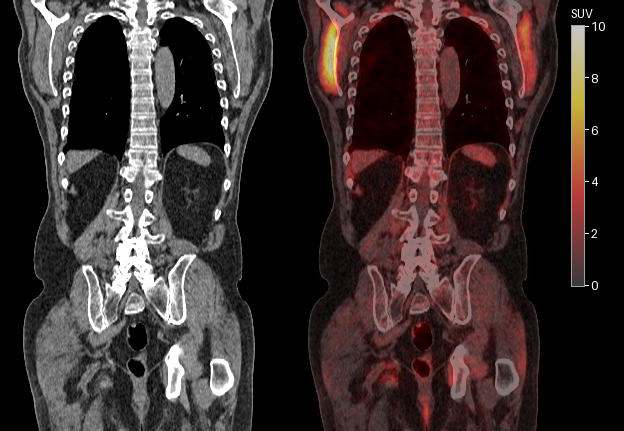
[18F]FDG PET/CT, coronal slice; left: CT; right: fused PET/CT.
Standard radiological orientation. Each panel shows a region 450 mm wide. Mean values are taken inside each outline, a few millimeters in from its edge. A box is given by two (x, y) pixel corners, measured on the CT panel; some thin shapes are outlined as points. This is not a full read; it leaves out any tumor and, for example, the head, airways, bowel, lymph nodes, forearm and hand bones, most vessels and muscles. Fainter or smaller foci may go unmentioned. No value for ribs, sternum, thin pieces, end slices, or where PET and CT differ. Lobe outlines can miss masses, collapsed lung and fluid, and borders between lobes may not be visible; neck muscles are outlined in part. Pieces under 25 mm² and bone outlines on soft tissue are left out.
The plane lies in the back part of the trunk.
Structures:
- Liver: (66, 150)-(98, 171); SUVmean about 2.0
- Left lower lobe: (160, 30)-(223, 153); SUVmean about 0.5
- Right lower lobe: (64, 41)-(129, 158); SUVmean about 0.6
- Left upper lobe: (160, 19)-(196, 44) and (209, 56)-(211, 61); SUVmean about 0.6
- Right upper lobe: (75, 17)-(122, 65); SUVmean about 0.6
- Spleen: (177, 144)-(210, 166); SUVmean about 2.3
- Aorta: (155, 47)-(174, 108); SUVmean about 1.3
- Right deep back muscles: (100, 260)-(107, 267)
- Left gluteus maximus: (228, 328)-(238, 357) and (218, 418)-(223, 430)
- Right gluteus maximus: (37, 298)-(79, 430); SUVmean about 0.8
- Left gluteus medius: (186, 262)-(232, 357); SUVmean about 1.1
- Right gluteus medius: (70, 270)-(86, 318); SUVmean about 0.9
- Left ilium: (168, 255)-(194, 323); SUVmean about 1.2
- Left hip bone: (166, 345)-(183, 398); SUVmean about 1.1
- Right ilium: (82, 266)-(104, 333); SUVmean about 1.1
- Sacrum: (142, 277)-(168, 319) and (103, 285)-(124, 325) and (124, 294)-(143, 314); SUVmean about 1.1
- Left femur: (210, 358)-(233, 394); SUVmean about 0.4
- Left scapula: outline (203, 0) (230, 0) (231, 2) (233, 2) (235, 6) (235, 10) (234, 12) (232, 13) (232, 16) (231, 17) (231, 25) (230, 27) (231, 28) (231, 38) (232, 39) (232, 46) (234, 49) (234, 53) (235, 54) (235, 59) (237, 62) (237, 68) (238, 69) (238, 93) (237, 94) (237, 96) (235, 96) (233, 92) (236, 86) (238, 85) (238, 73) (237, 72) (237, 69) (236, 68) (236, 62) (235, 61) (235, 58) (233, 55) (233, 51) (232, 50) (232, 45) (230, 42) (230, 39) (228, 36) (228, 34) (227, 33) (227, 30) (223, 22) (221, 20) (221, 19) (220, 18) (218, 18) (218, 17) (216, 16) (216, 15) (214, 14) (213, 12) (210, 12) (210, 11) (208, 10) (207, 8) (206, 8) (206, 7) (203, 3); SUVmean about 0.9
- Right scapula: outline (31, 0) (44, 0) (45, 8) (56, 17) (62, 17) (65, 13) (68, 15) (66, 20) (56, 26) (50, 47) (50, 78) (56, 95) (54, 95) (51, 87) (48, 70) (51, 28) (42, 13) (36, 6) (32, 5); SUVmean about 1.1
- Vertebrae (parts of 18 levels): (128, 0)-(137, 3) and (145, 0)-(152, 3) and (115, 0)-(135, 12) and (147, 0)-(167, 12) and (126, 13)-(140, 29) and (147, 13)-(156, 23) and (130, 30)-(151, 44) and (130, 45)-(151, 57) and (131, 58)-(150, 72) and (131, 73)-(151, 85) and (131, 86)-(152, 100) and (131, 101)-(154, 113) and (131, 116)-(156, 130) and (130, 133)-(156, 147) and (128, 150)-(156, 166) and (125, 167)-(136, 181) and (143, 169)-(158, 186) and (123, 189)-(130, 201) and (145, 189)-(151, 201) and (106, 206)-(132, 235) and (138, 208)-(155, 231) and (115, 227)-(165, 259) and (115, 245)-(147, 274) and (133, 264)-(151, 282) and (112, 266)-(130, 284); SUVmean about 1.8
- Right ribs: (109, 2)-(113, 5) and (85, 13)-(102, 21) and (108, 13)-(126, 20) and (73, 26)-(82, 36) and (123, 30)-(129, 36) and (68, 41)-(75, 51) and (127, 41)-(129, 48) and (66, 56)-(72, 66) and (63, 71)-(70, 81) and (63, 88)-(70, 98) and (62, 105)-(68, 117) and (61, 127)-(66, 138) and (59, 152)-(63, 164) and (120, 169)-(124, 175) and (61, 178)-(67, 188)
- Left ribs: (168, 4)-(172, 6) and (161, 13)-(173, 18) and (184, 17)-(201, 27) and (153, 28)-(157, 36) and (205, 34)-(213, 42) and (152, 39)-(155, 48) and (213, 49)-(220, 57) and (214, 64)-(221, 72) and (217, 81)-(225, 89) and (221, 97)-(227, 108) and (221, 118)-(227, 128) and (224, 142)-(229, 156) and (159, 174)-(160, 179) and (224, 178)-(229, 188) and (214, 208)-(220, 218)
Increased uptake at the level of the chest, 15 cm right of the midline, next to the right scapula covers (35, 21)-(55, 93) (peak SUV 9.3 in this picture). Increased uptake at the level of the chest, 16 cm left of the midline, next to the left scapula covers (232, 15)-(249, 89) (peak SUV 5.1 in this picture). Focal uptake in the region below the hip bones, near the midline, at (140, 409)-(141, 415): peak SUV 4.4 in this picture. Focal uptake at the level of the lower neck, 13 cm right of the midline, next to the right scapula, at (53, 6)-(62, 14): peak SUV 3.4 in this picture. There is a focus of increased uptake in the lower neck, left of the midline (peak SUV 3.3 in this picture), at (177, 7)-(186, 14). There is a focus of increased uptake in the lower neck, right of the midline, next to a right rib (peak SUV 3.0 in this picture), at (98, 7)-(104, 12).